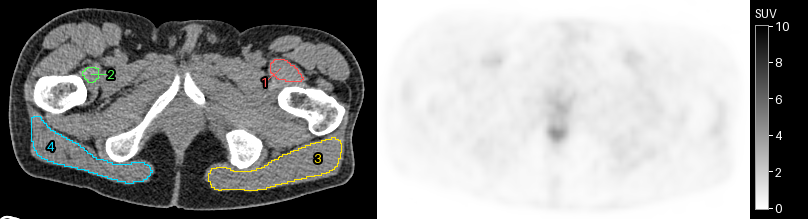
PET/CT with FDG, transverse slice; CT on the left, PET in inverted gray scale on the right.
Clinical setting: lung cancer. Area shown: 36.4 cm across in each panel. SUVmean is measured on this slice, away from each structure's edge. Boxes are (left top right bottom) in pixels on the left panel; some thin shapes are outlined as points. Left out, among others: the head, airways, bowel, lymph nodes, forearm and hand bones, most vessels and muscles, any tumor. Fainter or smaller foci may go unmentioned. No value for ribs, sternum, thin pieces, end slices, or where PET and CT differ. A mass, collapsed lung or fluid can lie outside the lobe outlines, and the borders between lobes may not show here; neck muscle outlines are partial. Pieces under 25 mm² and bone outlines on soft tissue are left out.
Pelvic level.
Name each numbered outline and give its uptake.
1: left iliopsoas, SUVmean about 0.8
2: right iliopsoas
3: left gluteus maximus, SUVmean about 0.5
4: right gluteus maximus, SUVmean about 0.5
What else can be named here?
Left ischium: (226 130 262 167); SUVmean about 1.1
Left pubic bone: (185 75 205 109)
Right ischium and pubic bone: outline 176,78 175,95 145,127 135,154 122,161 109,157 106,152 108,138 138,127; SUVmean about 0.8
Left femur: (277 86 344 135); SUVmean about 0.5
Right femur: (32 75 86 113); SUVmean about 0.5
Further areas of uptake in the abdomen or pelvis: (175 131 181 136); peak SUV 4.3 in this picture.